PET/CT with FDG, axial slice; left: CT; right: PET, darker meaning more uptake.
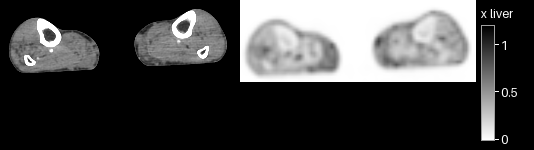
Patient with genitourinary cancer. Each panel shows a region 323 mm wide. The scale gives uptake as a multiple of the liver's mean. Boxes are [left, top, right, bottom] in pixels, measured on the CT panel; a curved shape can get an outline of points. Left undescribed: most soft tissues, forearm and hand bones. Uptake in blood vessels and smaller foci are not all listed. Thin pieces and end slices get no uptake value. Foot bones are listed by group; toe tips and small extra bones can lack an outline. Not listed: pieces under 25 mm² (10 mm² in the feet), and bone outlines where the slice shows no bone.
Lower legs.
The left fibula is at [197, 46, 208, 58]. The right fibula is at [24, 55, 35, 65]. The left tibia is at [172, 11, 195, 38], mean uptake 0.2 times the liver's. Right tibia, [36, 18, 60, 48], mean uptake 0.2 times the liver's.